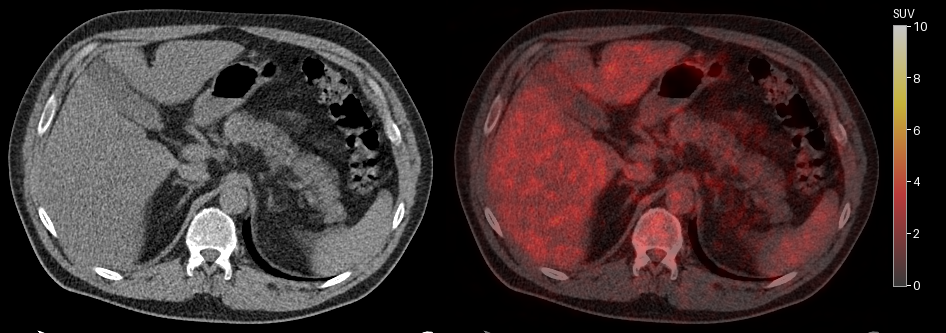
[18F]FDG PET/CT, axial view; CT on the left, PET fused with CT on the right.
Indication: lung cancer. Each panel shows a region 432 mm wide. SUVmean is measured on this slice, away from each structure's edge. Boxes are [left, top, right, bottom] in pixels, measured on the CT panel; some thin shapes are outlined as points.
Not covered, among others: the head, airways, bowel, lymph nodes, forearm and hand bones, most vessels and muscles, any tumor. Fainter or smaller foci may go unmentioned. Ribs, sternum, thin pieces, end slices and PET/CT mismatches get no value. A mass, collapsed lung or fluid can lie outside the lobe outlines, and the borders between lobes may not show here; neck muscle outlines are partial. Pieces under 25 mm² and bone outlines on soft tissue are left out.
Lower chest and upper abdomen.
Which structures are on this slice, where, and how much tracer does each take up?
On this slice:
Left adrenal gland: [268, 188, 274, 208]
Right adrenal gland: [174, 178, 200, 207]
Gallbladder: outline 100,58 122,72 131,90 156,108 159,127 144,127 115,107 101,81 86,73 89,66; SUVmean 1.4, below the liver
Liver: [40, 74, 177, 267] and [103, 40, 243, 104]; SUVmean 2.4
Left lower lobe: outline 244,223 245,223 245,227 247,228 247,234 248,235 248,239 250,240 251,245 253,246 254,251 256,252 257,254 257,256 259,257 259,258 261,260 262,260 262,261 264,263 265,263 266,265 268,266 270,266 270,267 272,269 274,269 275,271 277,271 279,272 279,273 280,274 282,274 283,276 282,274 274,274 273,273 271,273 270,271 268,271 266,270 266,269 264,268 263,266 260,264 259,262 257,262 255,261 254,259 254,257 252,256 252,254 251,252 249,251 248,246 246,245 246,242 244,241 244,235 243,234 243,226 244,225
Pancreas: outline 234,112 245,112 255,120 271,123 287,134 301,152 316,155 334,169 339,189 337,201 344,208 344,216 329,221 318,207 314,188 295,174 290,165 272,164 259,147 248,142 223,142 224,122; SUVmean 1.4, below the liver
Spleen: [312, 191, 391, 274]; SUVmean 1.8, below the liver
Stomach: [194, 60, 280, 124]; SUVmean 0.9, well below the liver
Aorta: [218, 185, 247, 213]; SUVmean 2.1, similar to the liver
Inferior vena cava: [178, 163, 210, 182]; SUVmean 2.2, similar to the liver
Portal and splenic vein: [181, 145, 213, 161] and [309, 195, 313, 202]; SUVmean 1.7, below the liver
Left deep back muscles: [215, 272, 305, 308]; SUVmean 0.6
Right deep back muscles: [127, 265, 202, 298]; SUVmean 0.7
Vertebra: [186, 208, 236, 279]; SUVmean 2.5
Right ribs: [38, 95, 54, 131] and [38, 208, 56, 234] and [95, 268, 120, 279]
Left ribs: [389, 125, 399, 141] and [394, 203, 404, 227] and [323, 272, 350, 285]